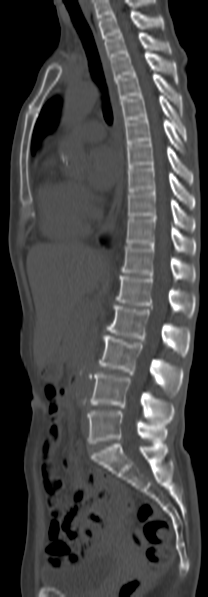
CT, side view through the middle of the spine, bone window.
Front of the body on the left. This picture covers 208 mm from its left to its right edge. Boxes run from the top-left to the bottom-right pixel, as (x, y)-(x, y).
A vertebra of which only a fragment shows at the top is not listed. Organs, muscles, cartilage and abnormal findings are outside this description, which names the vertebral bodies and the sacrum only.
T1: (95, 0)-(110, 14) (cut by the top edge). T2 at (100, 18)-(118, 35). T3: (105, 38)-(126, 56). T4: (111, 57)-(132, 77). The T5 vertebra is at (117, 78)-(139, 97). T6 at (122, 99)-(145, 119). T7 at (126, 122)-(149, 143). The T8 vertebra is at (128, 144)-(152, 164). T9 at (128, 169)-(154, 191). T10 at (128, 195)-(154, 215). T11: (127, 219)-(154, 242). The T12 vertebra is at (123, 249)-(152, 272). L1: (118, 276)-(151, 305). L2 at (110, 306)-(146, 336). The L3 vertebra is at (101, 336)-(141, 371). The L4 vertebra is at (94, 374)-(129, 404). The L5 vertebra is at (89, 411)-(121, 442). The sacrum and coccyx are at (91, 441)-(188, 572).